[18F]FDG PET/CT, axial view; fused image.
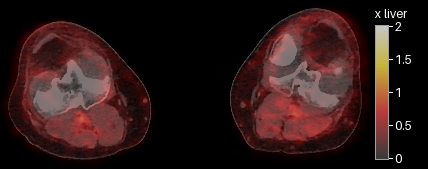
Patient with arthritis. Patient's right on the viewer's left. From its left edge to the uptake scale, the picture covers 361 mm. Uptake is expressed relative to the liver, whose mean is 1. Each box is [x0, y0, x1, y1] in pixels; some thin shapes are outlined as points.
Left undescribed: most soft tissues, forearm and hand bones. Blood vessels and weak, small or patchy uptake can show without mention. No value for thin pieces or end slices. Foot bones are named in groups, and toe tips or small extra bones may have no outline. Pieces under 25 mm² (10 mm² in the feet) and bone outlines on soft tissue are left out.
Knee region.
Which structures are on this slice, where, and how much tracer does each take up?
The left femur is at [270, 34, 299, 66] and [332, 64, 346, 78], mean uptake 0.2 times the liver's. The left tibia is at [269, 57, 342, 109], mean uptake 0.1 times the liver's. Right tibia, [32, 56, 110, 116], mean uptake 0.1 times the liver's.